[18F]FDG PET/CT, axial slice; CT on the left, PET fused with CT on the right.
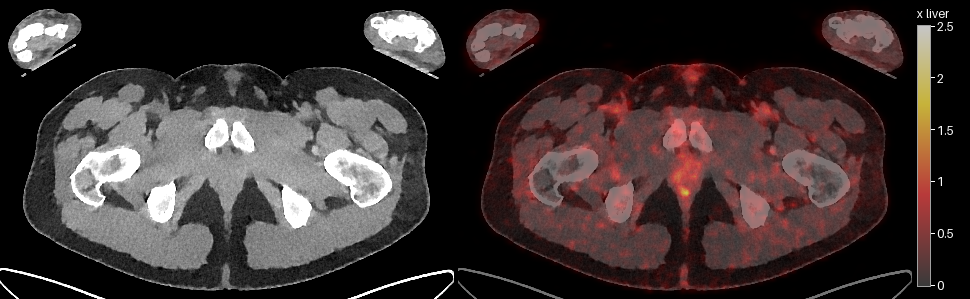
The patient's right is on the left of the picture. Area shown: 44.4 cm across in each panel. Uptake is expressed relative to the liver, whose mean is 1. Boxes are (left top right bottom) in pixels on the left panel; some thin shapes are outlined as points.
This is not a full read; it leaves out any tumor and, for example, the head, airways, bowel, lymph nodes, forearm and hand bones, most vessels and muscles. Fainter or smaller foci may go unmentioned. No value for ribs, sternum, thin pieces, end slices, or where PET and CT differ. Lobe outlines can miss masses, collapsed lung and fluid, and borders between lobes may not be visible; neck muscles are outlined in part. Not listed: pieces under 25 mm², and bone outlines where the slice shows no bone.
Pelvis.
On this slice:
- Left gluteus maximus: (249 207 388 268); about 0.2 x liver
- Right gluteus maximus: (63 202 208 266); about 0.2 x liver
- Left iliopsoas muscle: (320 124 347 146); about 0.2 x liver
- Right iliopsoas muscle: (112 112 145 140); about 0.2 x liver
- Left ischium: (283 186 311 228); about 0.4 x liver
- Left pubis: (232 118 254 153); about 0.5 x liver
- Right ischium: (147 183 174 222); about 0.3 x liver
- Right body of the pubic bone: (204 118 228 150); about 0.7 x liver
- Left femur: (324 149 392 207); about 0.1 x liver
- Right femur: (71 146 140 207); about 0.1 x liver